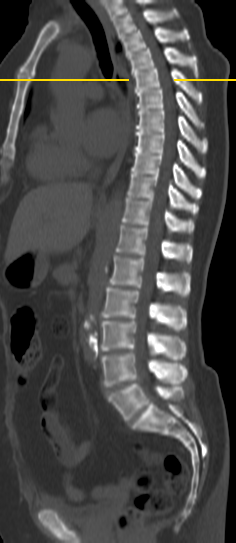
Sagittal CT along the spine; the yellow line, broken over the vertebra, marks the level of the next picture.
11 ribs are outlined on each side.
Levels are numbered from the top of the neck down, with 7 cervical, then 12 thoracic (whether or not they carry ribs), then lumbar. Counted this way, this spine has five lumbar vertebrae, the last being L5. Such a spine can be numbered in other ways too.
The line runs through the body of T5.
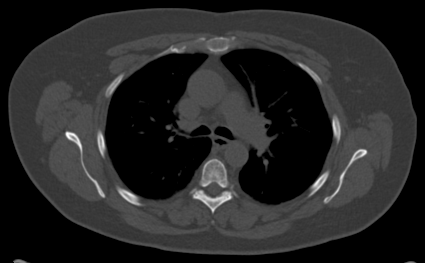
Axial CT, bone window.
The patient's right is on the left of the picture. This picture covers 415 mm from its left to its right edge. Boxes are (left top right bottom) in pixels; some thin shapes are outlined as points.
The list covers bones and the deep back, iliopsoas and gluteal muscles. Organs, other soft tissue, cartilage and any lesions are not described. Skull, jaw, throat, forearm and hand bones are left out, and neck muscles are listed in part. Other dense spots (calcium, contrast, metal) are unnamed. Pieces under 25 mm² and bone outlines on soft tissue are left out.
The T5 vertebra is at (201 160 228 186) and (193 190 231 211). Left 3rd rib: (298 63 321 83). The left 4th rib is at (333 116 340 143). Left 5th rib at (309 172 328 196). The right 2nd rib is at (155 46 177 57). Right 3rd rib at (105 75 123 97). Right 4th rib at (98 130 104 157). Right 5th rib at (118 187 141 205). The sternum is at (205 37 231 52). Left scapula at outline 361,148 366,150 366,154 350,165 337,193 325,202 324,199 335,191 339,177 351,157. Right scapula: outline 67,131 78,137 82,147 84,166 90,176 98,183 104,194 103,196 98,193 95,185 84,171 79,149 65,136. The left deep back muscles are at (218 203 254 226). The right deep back muscles are at (170 203 208 225).